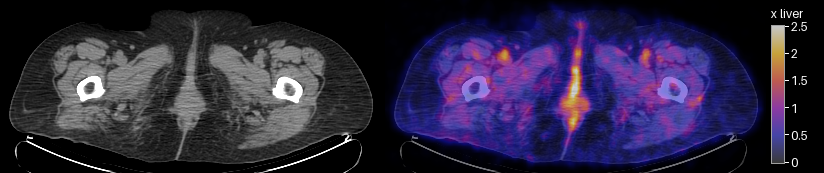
FDG PET/CT, axial view; CT on the left, PET fused with CT on the right.
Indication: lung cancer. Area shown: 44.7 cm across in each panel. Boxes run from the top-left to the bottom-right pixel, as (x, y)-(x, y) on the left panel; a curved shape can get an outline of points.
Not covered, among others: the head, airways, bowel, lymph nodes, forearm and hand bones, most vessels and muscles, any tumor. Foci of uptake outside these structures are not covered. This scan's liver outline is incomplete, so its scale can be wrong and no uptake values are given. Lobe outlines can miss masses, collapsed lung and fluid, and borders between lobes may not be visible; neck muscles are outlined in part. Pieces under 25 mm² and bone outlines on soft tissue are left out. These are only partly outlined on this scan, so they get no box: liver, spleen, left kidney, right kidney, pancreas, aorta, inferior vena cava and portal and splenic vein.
Upper thighs.
The left gluteus maximus is at (247, 106)-(309, 145). Right gluteus maximus: (62, 106)-(107, 128). Left femur at (273, 76)-(302, 102). The right femur is at (77, 75)-(104, 100).